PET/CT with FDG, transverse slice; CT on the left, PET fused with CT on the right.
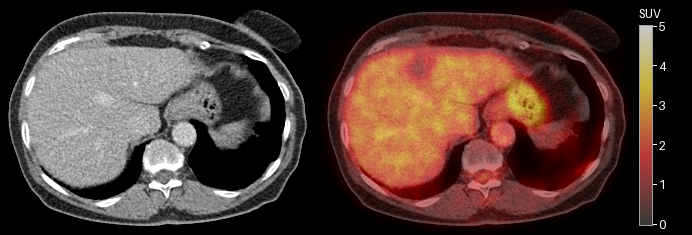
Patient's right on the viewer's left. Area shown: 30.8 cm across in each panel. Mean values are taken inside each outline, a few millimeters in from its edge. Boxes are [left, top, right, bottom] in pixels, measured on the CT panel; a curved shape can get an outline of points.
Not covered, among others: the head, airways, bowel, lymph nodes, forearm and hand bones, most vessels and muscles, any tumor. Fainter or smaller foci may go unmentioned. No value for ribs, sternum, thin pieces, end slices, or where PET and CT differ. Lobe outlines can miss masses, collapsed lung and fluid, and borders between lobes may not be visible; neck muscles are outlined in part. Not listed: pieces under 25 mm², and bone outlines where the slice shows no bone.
Level of the lung bases and upper abdomen.
Outlined structures:
Liver: [27, 47, 195, 184]; mean SUV 2.5
Lower lobe of the left lung: outline 252,62 261,62 268,68 283,97 285,121 277,156 246,186 237,189 209,186 199,180 189,164 190,154 198,141 198,131 192,121 203,124 215,146 221,150 235,150 254,136 256,125 270,120 272,105 269,94 250,70; mean SUV 0.6, well below the liver
Lower lobe of the right lung: outline 139,145 143,145 140,172 126,189 104,198 84,197 73,190 106,184 120,176 129,169
Spleen: [215, 121, 245, 143]
Stomach with its contents: [175, 84, 220, 121]; mean SUV 3.2, above the liver
Aorta: [172, 122, 195, 146]; mean SUV 1.9, below the liver
IVC: [127, 116, 148, 135]; mean SUV 2.3, similar to the liver
Left paraspinal muscles: [172, 185, 221, 210]; mean SUV 0.9
Right paraspinal muscles: [115, 188, 163, 213]; mean SUV 0.9
Vertebra: [144, 156, 181, 172] and [149, 181, 180, 195]
Right ribs: [48, 35, 80, 53] and [25, 77, 34, 95] and [22, 124, 29, 147] and [44, 174, 66, 193] and [96, 198, 118, 206]
Left ribs: [246, 51, 265, 61] and [278, 84, 288, 100] and [284, 121, 289, 138] and [262, 159, 278, 180] and [215, 191, 237, 197]